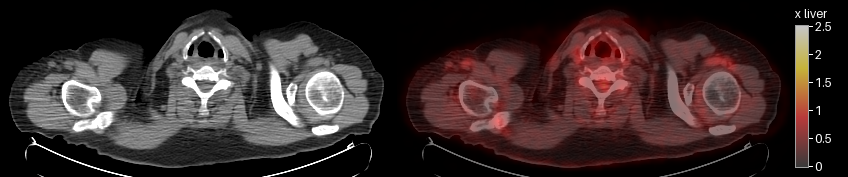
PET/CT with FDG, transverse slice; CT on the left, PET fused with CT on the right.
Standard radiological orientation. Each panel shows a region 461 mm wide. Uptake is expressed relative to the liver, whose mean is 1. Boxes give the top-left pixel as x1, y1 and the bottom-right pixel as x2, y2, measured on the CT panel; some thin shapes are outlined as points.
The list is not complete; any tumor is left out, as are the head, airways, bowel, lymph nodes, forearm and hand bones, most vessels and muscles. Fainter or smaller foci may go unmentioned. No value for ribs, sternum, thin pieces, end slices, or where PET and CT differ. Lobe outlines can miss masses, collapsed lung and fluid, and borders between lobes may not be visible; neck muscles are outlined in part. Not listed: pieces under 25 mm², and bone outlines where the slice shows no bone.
The slice passes through the lower neck.
Left deep back muscles (part), x1=211 y1=101 x2=229 y2=120, mean uptake 0.4 times the liver's. Right deep back muscles (part) x1=176 y1=93 x2=194 y2=116: mean uptake 0.3 times the liver's. Left clavicle, outline 274,74 283,99 300,118 298,125 288,121 275,108 272,98, mean uptake 0.2 times the liver's. Right clavicle: x1=97 y1=112 x2=110 y2=127. Left humerus x1=305 y1=72 x2=343 y2=115: mean uptake 0.1 times the liver's. Right humerus x1=61 y1=80 x2=100 y2=116: mean uptake 0.3 times the liver's. Left scapula: x1=312 y1=124 x2=337 y2=134 and x1=287 y1=85 x2=296 y2=106. Right scapula at x1=74 y1=116 x2=97 y2=130. Cervical vertebrae (parts of two levels), outline 205,66 215,72 225,70 227,79 222,73 217,75 216,80 193,79 201,92 208,93 216,85 227,87 214,91 207,98 207,113 203,114 200,96 192,87 183,83 186,78 192,79 194,73 183,72 188,67 196,71 and x1=217 y1=80 x2=232 y2=85, mean uptake 0.6 times the liver's.